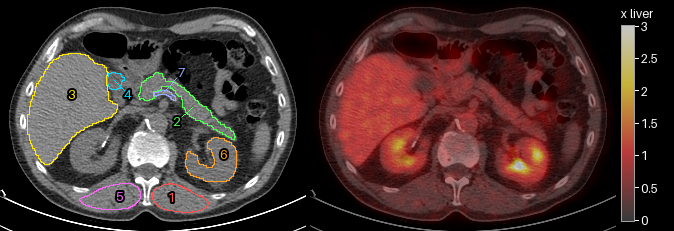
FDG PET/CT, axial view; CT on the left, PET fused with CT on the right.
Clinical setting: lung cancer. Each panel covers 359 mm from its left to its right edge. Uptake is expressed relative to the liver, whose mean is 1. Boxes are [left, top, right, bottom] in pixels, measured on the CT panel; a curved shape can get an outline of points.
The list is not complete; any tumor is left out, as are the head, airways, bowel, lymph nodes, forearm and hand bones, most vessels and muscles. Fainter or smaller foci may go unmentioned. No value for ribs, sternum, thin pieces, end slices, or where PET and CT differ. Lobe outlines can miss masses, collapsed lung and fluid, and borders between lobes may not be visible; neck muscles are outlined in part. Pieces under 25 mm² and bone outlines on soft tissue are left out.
The slice passes through the abdomen.
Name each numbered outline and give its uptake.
1: left deep back muscles, mean uptake 0.3 times the liver's
2: pancreas, mean uptake 0.7 times the liver's
3: liver, here 1.0 times the whole liver's mean
4: gallbladder
5: right deep back muscles, mean uptake 0.4 times the liver's
6: left kidney, mean uptake 1.4 times the liver's
7: portal and splenic vein
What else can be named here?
Right kidney: [70, 128, 117, 172]; mean uptake 1.3 times the liver's
Spleen: [253, 123, 270, 159]
Stomach: [126, 40, 162, 73]; mean uptake 0.6 times the liver's
Aorta: [146, 113, 167, 131]; mean uptake 0.7 times the liver's
Inferior vena cava: [123, 105, 142, 113]
Right psoas: [123, 160, 125, 167]
Vertebra: [128, 140, 168, 167] and [135, 178, 157, 204]
Right ribs: [44, 44, 54, 61] and [26, 82, 32, 95] and [20, 115, 24, 128] and [36, 162, 45, 173] and [74, 187, 88, 191]
Left ribs: [266, 57, 276, 74] and [279, 94, 285, 107] and [277, 132, 283, 145] and [245, 177, 257, 187] and [211, 194, 224, 198]
On PET there is increased uptake at [200, 159, 216, 171] and [224, 150, 231, 159], in or next to the left kidney (brightest of these: peak over 3 x liver, where the scale ends).